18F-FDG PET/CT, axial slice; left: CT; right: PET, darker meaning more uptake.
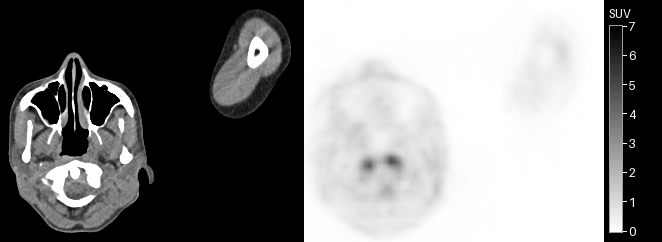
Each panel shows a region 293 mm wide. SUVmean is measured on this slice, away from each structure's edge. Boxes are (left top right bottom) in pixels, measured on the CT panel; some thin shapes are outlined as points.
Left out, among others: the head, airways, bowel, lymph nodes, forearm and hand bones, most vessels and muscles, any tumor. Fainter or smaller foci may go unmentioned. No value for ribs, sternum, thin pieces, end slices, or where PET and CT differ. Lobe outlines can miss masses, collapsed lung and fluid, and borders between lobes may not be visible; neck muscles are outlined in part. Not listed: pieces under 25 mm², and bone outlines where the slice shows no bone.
Level of the upper cervical spine.
The left humerus is at (248 36 267 68), mean SUV 0.9. Cervical vertebrae (parts of two levels) at outline 70,162 92,163 101,169 97,187 80,165 66,169 61,182 64,198 78,202 92,197 77,207 59,201 56,198 59,192 52,187 53,180 45,176 52,169 and (70 168 78 178).
Focal uptake at the level of the upper neck, left of the midline, next to the spine, at (80 155 97 165): SUV up to 4.8 here. A focus of increased uptake lies at the level of the upper neck, right of the midline, next to the spine, at (58 159 69 167); SUV up to 4.4 here. Uptake next to a vertebra can come from degenerative change or muscle, though infection, inflammation or a tumor can look alike.